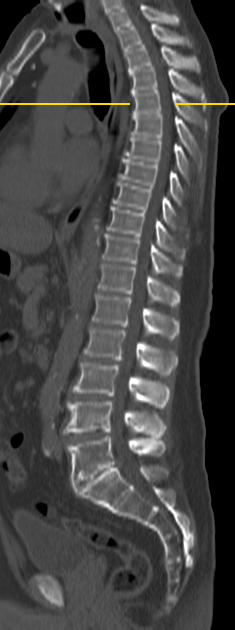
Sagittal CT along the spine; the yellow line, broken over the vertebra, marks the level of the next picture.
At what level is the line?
The line crosses the T5 vertebral body.
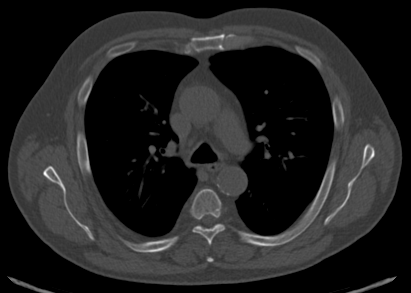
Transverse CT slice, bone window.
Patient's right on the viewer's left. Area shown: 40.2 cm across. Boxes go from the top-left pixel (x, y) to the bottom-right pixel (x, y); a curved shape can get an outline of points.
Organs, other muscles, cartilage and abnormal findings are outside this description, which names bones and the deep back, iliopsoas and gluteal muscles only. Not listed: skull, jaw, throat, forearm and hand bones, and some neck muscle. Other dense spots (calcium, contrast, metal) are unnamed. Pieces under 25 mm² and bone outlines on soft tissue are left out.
T5 vertebra: (192, 189) to (220, 219) and (192, 224) to (223, 243). Left 4th rib at (297, 47) to (320, 68). The left 5th rib is at (332, 98) to (343, 129). The left 6th rib is at outline (332, 163) (333, 178) (325, 200) (303, 231) (279, 245) (257, 245) (241, 238) (237, 231) (277, 236) (296, 227) (314, 203). Right 4th rib: (107, 44) to (128, 57). Right 5th rib at (78, 78) to (91, 106). Right 6th rib: (120, 236) to (178, 251) and (77, 135) to (89, 174). Sternum: (190, 34) to (226, 51). Left scapula: outline (367, 144) (373, 148) (374, 156) (353, 182) (345, 204) (325, 223) (327, 217) (345, 199) (348, 183) (360, 169) (363, 150). Right scapula at outline (48, 166) (53, 167) (64, 185) (65, 199) (71, 213) (89, 229) (92, 238) (68, 212) (62, 189) (43, 174). The left deep back muscles are at (215, 233) to (249, 260). Right deep back muscles at (175, 235) to (205, 260).